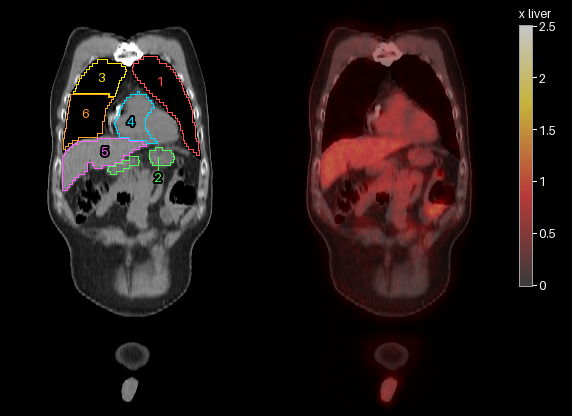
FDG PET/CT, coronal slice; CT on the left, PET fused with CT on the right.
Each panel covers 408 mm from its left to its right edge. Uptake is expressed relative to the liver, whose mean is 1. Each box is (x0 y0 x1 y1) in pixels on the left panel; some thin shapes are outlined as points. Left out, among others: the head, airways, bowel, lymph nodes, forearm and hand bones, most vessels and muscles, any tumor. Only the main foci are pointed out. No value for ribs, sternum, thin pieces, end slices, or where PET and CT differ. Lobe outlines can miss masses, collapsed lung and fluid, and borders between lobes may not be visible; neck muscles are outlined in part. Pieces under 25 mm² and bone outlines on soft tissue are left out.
The plane lies in the front part of the trunk.
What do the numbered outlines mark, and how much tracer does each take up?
1: upper lobe of the left lung, about 0.1 x liver
2: stomach with its contents, about 0.6 x liver
3: upper lobe of the right lung, about 0.1 x liver
4: right ventricle, about 0.7 x liver
5: liver, here 0.9 times the whole liver's mean
6: middle lobe of the right lung, about 0.2 x liver
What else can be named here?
Heart muscle: (146 109 179 143)
Left ventricle: (153 116 175 140); about 0.7 x liver
Sternum: (114 44 142 65)
Right ribs: (88 56 92 62) and (75 75 77 83) and (64 94 69 102) and (62 109 65 121) and (59 131 62 140) and (56 160 60 165)
Left ribs: (178 75 183 80) and (187 91 192 99) and (193 109 198 118) and (197 131 202 140) and (202 160 206 165)